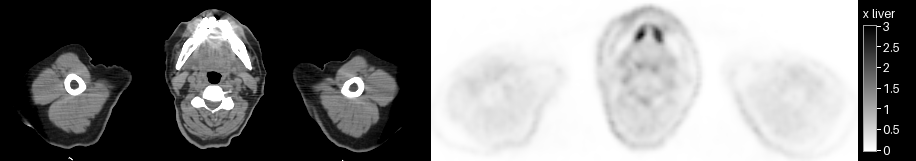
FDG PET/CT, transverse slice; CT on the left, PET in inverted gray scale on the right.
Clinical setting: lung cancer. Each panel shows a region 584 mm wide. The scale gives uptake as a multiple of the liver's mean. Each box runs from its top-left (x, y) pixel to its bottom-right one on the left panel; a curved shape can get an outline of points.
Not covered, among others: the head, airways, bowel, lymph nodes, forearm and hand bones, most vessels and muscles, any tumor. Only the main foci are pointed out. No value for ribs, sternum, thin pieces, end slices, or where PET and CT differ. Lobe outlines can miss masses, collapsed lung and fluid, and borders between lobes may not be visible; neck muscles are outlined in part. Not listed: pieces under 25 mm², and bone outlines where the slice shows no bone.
Level of the middle cervical spine.
Left humerus, (342, 77) to (364, 96), mean uptake 0.4 times the liver's. The right humerus is at (64, 73) to (84, 94), mean uptake 0.4 times the liver's. Cervical vertebrae (parts of two levels): (205, 86) to (220, 99) and (212, 91) to (232, 111) and (203, 92) to (210, 99) and (192, 97) to (205, 106).
Focal uptake at the level of the middle of the neck, over 4 cm in front of the spine, near the midline, at (204, 27) to (214, 41): peak uptake 2.9 times the liver's mean. A focus of increased uptake lies at the level of the middle of the neck, over 4 cm in front of the spine, at (221, 27) to (231, 42); peak uptake 2.4 times the liver's mean.